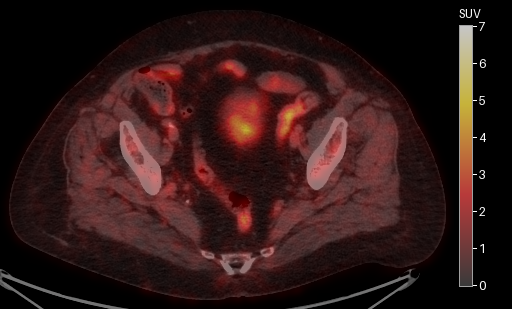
FDG PET/CT, axial view; fused image.
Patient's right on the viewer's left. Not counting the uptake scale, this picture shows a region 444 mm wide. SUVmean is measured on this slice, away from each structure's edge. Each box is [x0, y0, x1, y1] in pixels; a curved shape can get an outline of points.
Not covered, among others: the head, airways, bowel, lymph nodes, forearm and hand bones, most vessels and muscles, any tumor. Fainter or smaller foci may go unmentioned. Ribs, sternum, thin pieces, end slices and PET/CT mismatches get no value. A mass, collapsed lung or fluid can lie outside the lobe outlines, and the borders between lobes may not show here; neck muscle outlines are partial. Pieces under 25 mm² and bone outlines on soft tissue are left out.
Pelvis.
The left external iliac artery is at [295, 125, 301, 131]. Right external iliac artery at [162, 119, 172, 127]. The left external iliac vein is at [289, 132, 297, 147]. Right external iliac vein at [168, 127, 177, 141]. The left gluteus maximus is at [276, 188, 397, 262], SUVmean about 0.7. The right gluteus maximus is at [69, 186, 200, 267], SUVmean about 0.7. Left gluteus medius, [326, 114, 393, 201], SUVmean about 1.0. Right gluteus medius, [71, 123, 138, 201], SUVmean about 1.0. Left gluteus minimus outline 363,114 371,115 373,121 360,150 342,173 333,178 333,172 349,146 351,125: SUVmean about 0.9. The right gluteus minimus is at outline 100,119 113,125 117,147 134,173 136,183 126,178 104,153 97,128, SUVmean about 0.7. The left iliopsoas is at outline 340,99 349,110 332,121 317,146 305,155 301,151 301,136, SUVmean about 0.8. Right iliopsoas outline 123,105 166,143 168,154 163,161 152,158 131,124 116,113: SUVmean about 0.9. The left ilium is at [306, 118, 347, 189], SUVmean about 1.4. Right ilium, [119, 121, 160, 194], SUVmean about 1.3. The sacrum is at [220, 254, 254, 273] and [260, 248, 272, 256] and [202, 251, 213, 258], SUVmean about 0.8.
Further areas of uptake in the abdomen or pelvis: [243, 127, 248, 131]; peak SUV 4.8 in this picture.